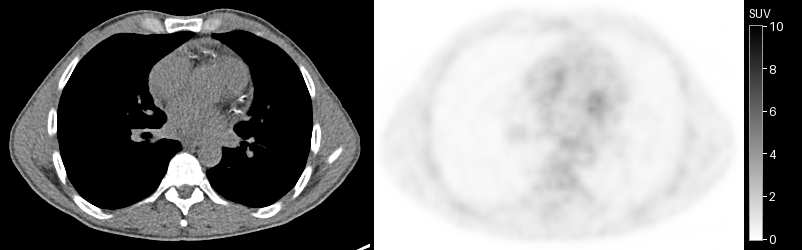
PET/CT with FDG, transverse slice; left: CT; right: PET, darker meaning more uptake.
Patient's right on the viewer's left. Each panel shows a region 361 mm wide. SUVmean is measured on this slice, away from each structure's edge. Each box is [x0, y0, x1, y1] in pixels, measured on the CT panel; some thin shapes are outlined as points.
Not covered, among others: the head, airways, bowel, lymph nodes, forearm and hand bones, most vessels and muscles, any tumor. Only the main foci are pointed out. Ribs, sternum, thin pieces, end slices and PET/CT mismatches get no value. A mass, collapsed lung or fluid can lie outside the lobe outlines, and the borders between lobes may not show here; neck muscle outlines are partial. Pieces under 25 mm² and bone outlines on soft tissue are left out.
Thoracic level.
Left lower lobe, [207, 131, 310, 207], SUVmean about 0.5. The right lower lobe is at [58, 119, 180, 207] and [144, 116, 165, 127], SUVmean about 0.4. Right middle lobe [58, 31, 191, 127]: SUVmean about 0.4. The left upper lobe is at [212, 31, 311, 140], SUVmean about 0.4. Right upper lobe at [80, 34, 134, 64]. The myocardium is at [224, 87, 234, 97]. Left atrium, [167, 98, 222, 138], SUVmean about 1.7. Right atrium [147, 51, 190, 98]: SUVmean about 1.7. Right ventricle [212, 53, 248, 89]: SUVmean about 1.4. Aorta, [198, 144, 222, 167] and [192, 70, 206, 87], SUVmean about 1.7. The left deep back muscles are at [191, 204, 239, 229], SUVmean about 0.8. The right deep back muscles are at [132, 202, 179, 229], SUVmean about 1.0. Left scapula at [329, 148, 341, 162]. Sternum: [165, 19, 201, 32]. Vertebrae (parts of three levels): [165, 153, 203, 185] and [167, 189, 175, 195] and [193, 189, 201, 195] and [165, 193, 203, 212] and [181, 220, 186, 225]. The right ribs are at [60, 59, 77, 89] and [49, 110, 56, 135] and [54, 153, 65, 183] and [145, 179, 168, 202] and [75, 198, 111, 218]. Left ribs: [301, 68, 314, 97] and [311, 125, 319, 154] and [294, 168, 310, 197] and [201, 181, 225, 205] and [252, 205, 279, 217].